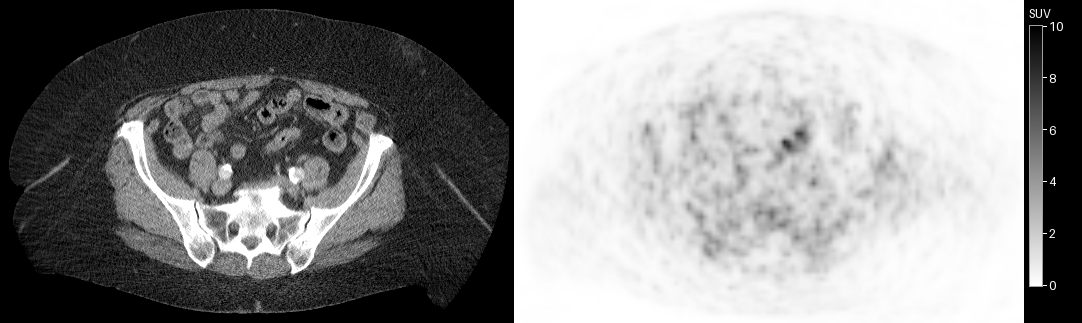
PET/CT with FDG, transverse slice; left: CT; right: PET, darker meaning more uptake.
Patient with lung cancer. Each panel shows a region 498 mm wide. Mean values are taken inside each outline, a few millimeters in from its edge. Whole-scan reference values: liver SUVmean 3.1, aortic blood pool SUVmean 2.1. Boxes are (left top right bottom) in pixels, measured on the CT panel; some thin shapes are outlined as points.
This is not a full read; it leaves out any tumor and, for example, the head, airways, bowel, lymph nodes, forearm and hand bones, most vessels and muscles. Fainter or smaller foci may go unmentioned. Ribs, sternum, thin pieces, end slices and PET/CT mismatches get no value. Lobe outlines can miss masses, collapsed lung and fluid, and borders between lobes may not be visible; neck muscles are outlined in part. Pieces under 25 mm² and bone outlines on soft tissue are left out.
Pelvis.
The left iliac artery is at (290 167 303 182). Right iliac artery: (218 164 231 179). Left iliac vein, (275 175 300 196), mean SUV 1.7, below the liver. Right iliac vein: (212 178 229 194). The left paraspinal muscles are at (255 255 285 277), mean SUV 1.2. The right paraspinal muscles are at (215 254 245 274), mean SUV 1.2. Left gluteus maximus (318 240 375 267): mean SUV 0.7. Right gluteus maximus, (116 226 186 267), mean SUV 0.7. Left gluteus medius, outline 390,158 397,161 402,187 402,208 397,219 338,245 322,247 322,241 341,218 373,193, mean SUV 1.4. Right gluteus medius, (107 158 180 239), mean SUV 1.4. The right gluteus minimus is at (124 144 131 160). Left iliopsoas muscle (302 143 369 205): mean SUV 1.5. Right iliopsoas muscle (147 144 215 197): mean SUV 1.7. Left iliac bone, outline 372,134 383,135 391,142 380,154 371,180 320,238 308,265 292,273 287,260 289,244 306,231 313,207 331,209 349,197 369,160, mean SUV 2.5. Right iliac bone outline 135,120 143,124 144,153 155,182 172,197 194,201 198,227 214,244 214,254 205,267 189,256 178,223 139,174 129,140 118,134 124,123: mean SUV 2.8. Sacrum (196 187 309 267): mean SUV 2.8.
There is increased uptake outside the named organs at (268 139 281 151) and (280 129 292 142) (highest among them: SUV up to 8.2 here).